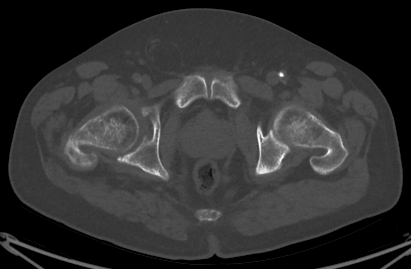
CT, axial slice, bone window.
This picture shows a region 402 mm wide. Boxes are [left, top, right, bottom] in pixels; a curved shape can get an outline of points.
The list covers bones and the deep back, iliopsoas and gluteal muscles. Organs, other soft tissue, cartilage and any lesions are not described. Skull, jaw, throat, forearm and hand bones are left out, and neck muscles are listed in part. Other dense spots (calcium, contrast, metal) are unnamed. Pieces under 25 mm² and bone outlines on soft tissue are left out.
Pelvis.
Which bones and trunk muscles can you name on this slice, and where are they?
Structures:
- Left acetabulum and ischium: [255, 123, 289, 175]
- Left pubic bone: [211, 76, 240, 107]
- Right acetabulum, superior pubic ramus and ischium: outline 159,103 158,156 167,172 166,180 117,160 152,136 153,125 141,108
- Right pubic bone: [173, 75, 206, 107]
- Coccyx or lowest sacrum: [197, 210, 219, 220]
- Left femur: [272, 104, 347, 173]
- Right femur: [65, 105, 139, 166]
- Left gluteus maximus: [233, 166, 366, 233]
- Right gluteus maximus: outline 53,168 110,189 155,194 183,219 184,232 177,238 166,236 138,221 105,210 57,185 51,177
- Right gluteus medius: [45, 133, 67, 162]
- Left iliopsoas: [298, 79, 325, 117]
- Right iliopsoas: [93, 76, 127, 99]